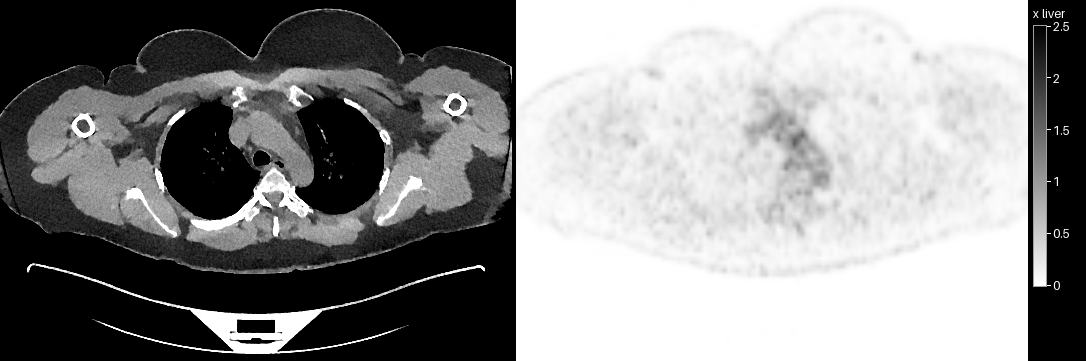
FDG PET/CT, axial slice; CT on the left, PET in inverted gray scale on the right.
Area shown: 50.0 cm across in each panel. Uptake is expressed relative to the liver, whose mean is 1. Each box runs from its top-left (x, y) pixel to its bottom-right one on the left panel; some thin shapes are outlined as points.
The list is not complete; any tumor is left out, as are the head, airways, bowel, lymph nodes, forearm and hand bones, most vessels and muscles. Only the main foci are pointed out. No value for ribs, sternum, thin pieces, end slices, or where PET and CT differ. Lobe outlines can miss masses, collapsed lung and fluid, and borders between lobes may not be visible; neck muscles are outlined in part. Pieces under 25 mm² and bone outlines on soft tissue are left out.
Chest.
On this slice:
Lower lobe of the left lung: (298, 189) to (366, 214); about 0.2 x liver
Upper lobe of the left lung: (298, 100) to (384, 198); about 0.2 x liver
Upper lobe of the right lung: (159, 102) to (258, 220); about 0.2 x liver
Aorta: (250, 115) to (314, 186); about 0.9 x liver
Left paraspinal muscles: (280, 213) to (308, 233); about 0.3 x liver
Right paraspinal muscles: (244, 213) to (271, 235); about 0.3 x liver
Left humerus: (444, 93) to (467, 115); about 0.4 x liver
Right humerus: (70, 113) to (94, 137); about 0.3 x liver
Left scapula: outline (411, 178) (421, 179) (420, 188) (411, 191) (401, 201) (395, 212) (379, 223) (378, 219) (389, 213) (398, 203)
Right scapula: outline (132, 189) (140, 190) (151, 211) (175, 235) (167, 232) (158, 223) (142, 201) (127, 197) (127, 192)
Sternum: (239, 82) to (293, 100)
Vertebrae (parts of two levels): (259, 170) to (289, 191) and (279, 190) to (306, 217) and (244, 195) to (271, 221) and (273, 221) to (278, 235)
Right ribs: (169, 108) to (185, 123) and (155, 168) to (162, 189) and outline (257, 188) (259, 197) (256, 203) (243, 217) (227, 226) (213, 230) (201, 229) (189, 221) (220, 221) (230, 218) (253, 198)
Left ribs: (343, 97) to (362, 109) and (380, 130) to (390, 143) and (380, 167) to (390, 192) and (288, 187) to (310, 211)